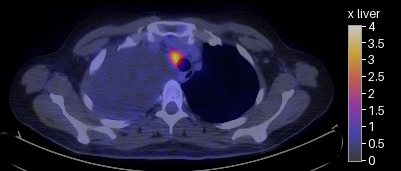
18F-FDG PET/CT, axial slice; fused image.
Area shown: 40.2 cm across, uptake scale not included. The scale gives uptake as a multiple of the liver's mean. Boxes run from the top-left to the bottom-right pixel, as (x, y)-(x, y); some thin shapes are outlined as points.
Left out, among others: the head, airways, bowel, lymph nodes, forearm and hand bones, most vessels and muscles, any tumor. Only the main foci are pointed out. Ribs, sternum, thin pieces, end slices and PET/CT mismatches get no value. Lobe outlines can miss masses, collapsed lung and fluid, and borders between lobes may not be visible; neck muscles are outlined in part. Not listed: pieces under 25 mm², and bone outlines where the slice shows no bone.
The slice passes through the chest.
The left upper lobe is at (182, 44)-(257, 121), mean uptake 0.2 times the liver's. Left deep back muscles, (175, 119)-(199, 136), mean uptake 0.3 times the liver's. Right deep back muscles (141, 118)-(167, 136): mean uptake 0.4 times the liver's. Left clavicle at (186, 33)-(195, 44). Right clavicle: (145, 31)-(155, 41). Left scapula: outline (289, 90) (293, 91) (292, 94) (268, 125) (264, 139) (256, 140) (248, 133) (233, 137) (238, 128) (255, 126) (272, 116) (281, 105) (282, 94). Right scapula at outline (50, 94) (60, 95) (71, 115) (84, 122) (106, 126) (115, 135) (112, 137) (106, 132) (90, 128) (86, 131) (88, 140) (81, 142) (75, 128). Sternum: (149, 21)-(194, 37). Vertebra: (162, 83)-(181, 110) and outline (161, 111) (171, 116) (178, 112) (192, 116) (180, 117) (172, 125) (170, 131) (168, 123) (162, 117) (156, 115) (156, 113). The right ribs are at (118, 38)-(134, 50) and (90, 51)-(104, 73) and (84, 96)-(92, 109) and (158, 96)-(161, 105) and (105, 120)-(126, 127). The left ribs are at (213, 39)-(220, 46) and (237, 45)-(253, 65) and (256, 90)-(262, 104) and (217, 118)-(242, 128).
There is a focus of increased uptake in the chest, near the midline (peak uptake 3.6 times the liver's mean), at (168, 48)-(184, 68).